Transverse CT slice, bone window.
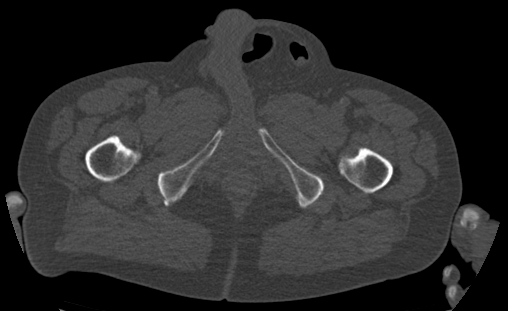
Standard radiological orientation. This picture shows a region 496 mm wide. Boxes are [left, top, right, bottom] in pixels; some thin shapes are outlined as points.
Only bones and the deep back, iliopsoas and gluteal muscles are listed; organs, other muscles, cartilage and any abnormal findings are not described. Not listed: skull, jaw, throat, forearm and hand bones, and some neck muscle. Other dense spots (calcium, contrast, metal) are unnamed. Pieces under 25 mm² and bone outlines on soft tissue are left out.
Pelvic level.
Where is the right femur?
At [85, 135, 139, 182].
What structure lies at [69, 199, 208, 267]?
Right gluteus maximus.
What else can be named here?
Right inferior pubic (ischiopubic) ramus and ischium: outline 219,128 223,133 211,155 192,174 183,195 166,206 159,192 158,174 185,164 206,146
Left inferior pubic (ischiopubic) ramus and ischium: outline 261,127 268,130 275,143 295,164 323,181 323,192 314,203 306,207 299,204 292,177 278,166 265,147 258,132
Left gluteus maximus: [263, 211, 402, 273]
Left iliopsoas: [357, 135, 365, 142]
Left femur: [339, 147, 392, 193]
Right iliopsoas: [115, 120, 131, 136]